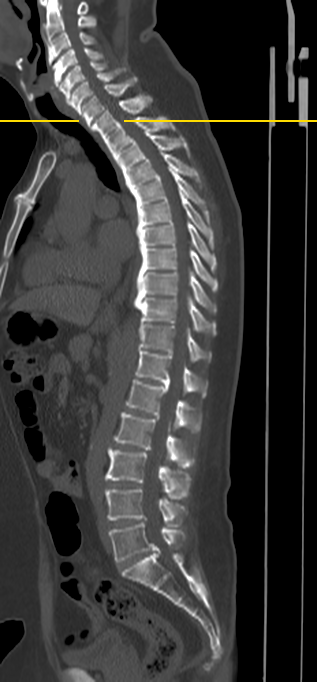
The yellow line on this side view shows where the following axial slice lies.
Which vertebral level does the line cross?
Level: T1.
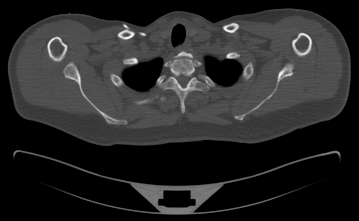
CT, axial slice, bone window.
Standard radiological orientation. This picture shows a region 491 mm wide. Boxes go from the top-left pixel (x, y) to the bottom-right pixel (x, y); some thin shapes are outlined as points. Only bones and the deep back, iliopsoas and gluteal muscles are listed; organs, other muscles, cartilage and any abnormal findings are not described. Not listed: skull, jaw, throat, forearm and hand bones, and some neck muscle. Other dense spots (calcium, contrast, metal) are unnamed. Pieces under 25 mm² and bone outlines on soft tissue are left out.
On this slice:
- Part of C7: (176, 52) to (189, 56)
- T1 vertebra: (171, 59) to (194, 75)
- Part of T2: outline (170, 77) (177, 80) (183, 89) (192, 78) (204, 83) (208, 89) (189, 92) (183, 100) (184, 111) (182, 113) (178, 94) (170, 88) (161, 87) (161, 84)
- Left 1st rib: (227, 53) to (239, 57) and (195, 61) to (200, 65)
- Left 2nd rib: (243, 62) to (252, 78) and (198, 75) to (214, 85)
- Right 1st rib: (123, 58) to (136, 64) and (165, 61) to (170, 66)
- Right 2nd rib: (111, 73) to (122, 86) and (157, 76) to (165, 84)
- Right 3rd rib: (136, 99) to (150, 103)
- Left clavicle: (223, 23) to (238, 32)
- Right clavicle: (117, 28) to (136, 39)
- Left humerus: (292, 32) to (311, 56)
- Right humerus: (47, 36) to (67, 62)
- Left scapula: outline (287, 62) (293, 64) (292, 74) (282, 79) (273, 94) (257, 108) (242, 119) (235, 117) (254, 108) (274, 90) (278, 73)
- Right scapula: outline (71, 62) (75, 64) (79, 72) (81, 88) (89, 100) (102, 112) (116, 119) (125, 120) (125, 122) (108, 122) (90, 104) (81, 93) (77, 83) (64, 75) (64, 68)
- Left deep back muscles: (186, 92) to (207, 111)
- Right deep back muscles: (158, 91) to (178, 114)